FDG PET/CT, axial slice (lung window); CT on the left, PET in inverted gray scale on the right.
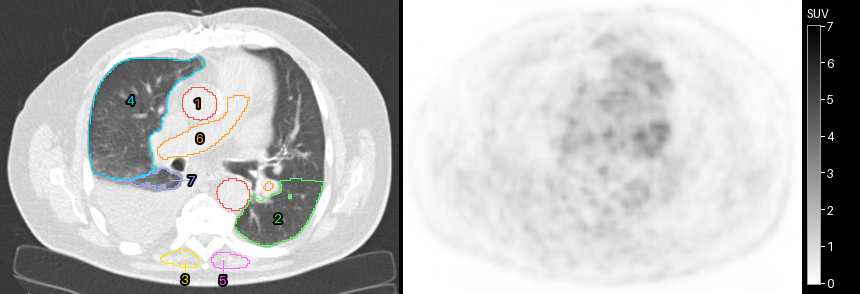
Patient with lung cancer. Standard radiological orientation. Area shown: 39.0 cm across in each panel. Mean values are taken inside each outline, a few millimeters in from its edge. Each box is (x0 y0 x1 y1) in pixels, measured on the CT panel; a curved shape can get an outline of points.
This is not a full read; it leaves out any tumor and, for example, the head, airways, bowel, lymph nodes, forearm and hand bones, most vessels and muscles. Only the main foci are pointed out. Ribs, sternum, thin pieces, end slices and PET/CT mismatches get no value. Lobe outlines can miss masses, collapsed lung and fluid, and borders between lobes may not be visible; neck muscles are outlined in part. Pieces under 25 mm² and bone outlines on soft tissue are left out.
The slice passes through the chest.
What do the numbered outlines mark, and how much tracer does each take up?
1: aorta, SUVmean 1.6
2: left lower lobe, SUVmean 0.5
3: right deep back muscles, SUVmean 0.7
4: right upper lobe, SUVmean 0.6
5: left deep back muscles, SUVmean 0.7
6: pulmonary artery, SUVmean 1.7
7: right lower lobe
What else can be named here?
Left upper lobe: (245 47 324 180); SUVmean 0.5
Right ventricle: (211 57 262 96); SUVmean 1.9
Left scapula: (333 165 362 210)
Right scapula: outline 56,168 61,170 64,185 73,196 75,207 84,216 85,222 75,213 67,192 60,185 51,181 50,172
Sternum: (182 29 221 52)
Vertebrae (parts of two levels): (183 194 227 234) and (189 239 197 244) and (211 239 219 244) and (186 242 222 259); SUVmean 1.0
Right ribs: outline 143,41 146,43 149,53 136,54 120,59 110,66 109,70 105,71 114,58 and (83 161 92 194) and (91 209 105 233) and (170 231 187 248) and (120 243 141 253)
Left ribs: (248 32 273 46) and (313 81 327 117) and (325 140 332 165) and (314 187 329 223) and outline 228,225 232,226 232,233 242,242 259,248 284,249 284,253 259,256 234,250 222,238
Focal uptake in the chest, left of the midline, at (249 125 262 140): peak SUV 3.3 in this picture.